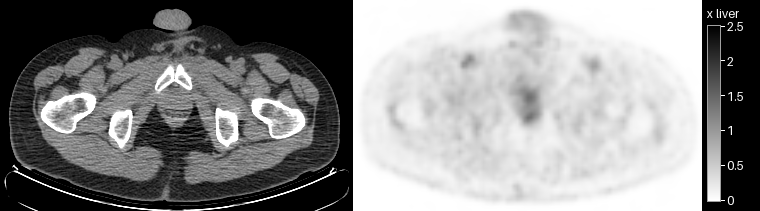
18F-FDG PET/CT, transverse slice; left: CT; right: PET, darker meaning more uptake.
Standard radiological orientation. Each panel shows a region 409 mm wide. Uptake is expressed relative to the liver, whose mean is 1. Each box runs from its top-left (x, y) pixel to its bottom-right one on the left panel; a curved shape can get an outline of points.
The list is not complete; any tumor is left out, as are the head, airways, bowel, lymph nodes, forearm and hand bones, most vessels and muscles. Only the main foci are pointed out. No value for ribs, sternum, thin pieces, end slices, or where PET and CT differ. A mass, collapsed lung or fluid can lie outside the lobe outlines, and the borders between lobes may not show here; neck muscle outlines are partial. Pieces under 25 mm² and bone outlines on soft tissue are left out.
Pelvic level.
Outlined structures:
- Left gluteus maximus: (188, 142) to (301, 183); mean uptake 0.3 times the liver's
- Right gluteus maximus: (48, 134) to (157, 179); mean uptake 0.3 times the liver's
- Left iliopsoas: (248, 71) to (269, 93); mean uptake 0.4 times the liver's
- Right iliopsoas: (82, 66) to (104, 85); mean uptake 0.4 times the liver's
- Left ischium: (216, 108) to (237, 147); mean uptake 0.5 times the liver's
- Left pubic body: (175, 64) to (191, 89); mean uptake 0.5 times the liver's
- Right ischium: (109, 110) to (131, 147); mean uptake 0.5 times the liver's
- Right pubic body: (155, 66) to (173, 92)
- Left femur: (252, 97) to (304, 138); mean uptake 0.2 times the liver's
- Right femur: (41, 92) to (95, 133); mean uptake 0.3 times the liver's